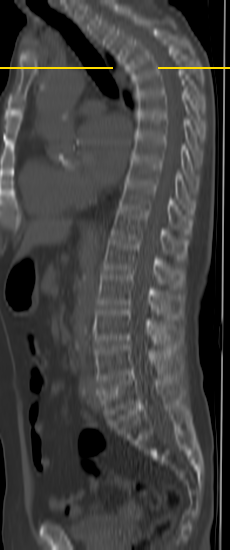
Sagittal CT along the spine; the yellow line, broken over the vertebra, marks the level of the next picture.
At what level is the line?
Level: T5.
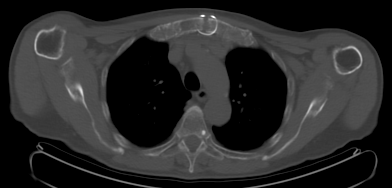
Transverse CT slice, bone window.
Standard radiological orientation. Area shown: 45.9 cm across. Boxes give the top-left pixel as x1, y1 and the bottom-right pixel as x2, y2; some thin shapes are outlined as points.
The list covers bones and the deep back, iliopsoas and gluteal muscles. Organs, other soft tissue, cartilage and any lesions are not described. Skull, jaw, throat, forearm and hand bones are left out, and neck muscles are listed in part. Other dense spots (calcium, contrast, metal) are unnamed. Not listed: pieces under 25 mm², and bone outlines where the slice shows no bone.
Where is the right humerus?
At x1=34 y1=25 x2=65 y2=59.
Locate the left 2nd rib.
At x1=272 y1=53 x2=285 y2=68.
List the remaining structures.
Sternum: x1=177 y1=15 x2=228 y2=36
Right 3rd rib: x1=102 y1=69 x2=106 y2=85
Left 4th rib: x1=284 y1=106 x2=290 y2=121
Left 1st rib: x1=243 y1=34 x2=254 y2=45
Right 6th rib: outline 175,135 177,137 176,142 160,153 154,156 142,153 142,150 155,149 166,144
Part of T4: x1=189 y1=106 x2=201 y2=112
T5 vertebra: x1=179 y1=110 x2=207 y2=138 and x1=185 y1=152 x2=197 y2=171
Left 6th rib: outline 207,135 215,144 226,150 252,153 256,156 245,159 226,157 209,145 205,139
Left 5th rib: x1=270 y1=133 x2=280 y2=146
Right 2nd rib: x1=116 y1=39 x2=133 y2=54
Right deep back muscles: x1=164 y1=153 x2=187 y2=167
Left scapula: outline 325,93 326,99 321,109 314,116 309,115 305,118 294,139 280,152 263,159 263,155 275,153 293,137 312,100 and x1=326 y1=81 x2=331 y2=88
Right 5th rib: x1=115 y1=135 x2=127 y2=146
Right 4th rib: x1=102 y1=103 x2=108 y2=120
Left deep back muscles: x1=197 y1=155 x2=220 y2=168
Part of T6: x1=197 y1=141 x2=222 y2=159 and x1=178 y1=140 x2=188 y2=151
Right 1st rib: x1=150 y1=26 x2=162 y2=39
Left 3rd rib: x1=288 y1=80 x2=293 y2=93
Right scapula: outline 70,58 73,67 70,77 73,81 79,81 96,129 108,143 120,144 123,148 121,153 99,139 92,128 87,110 71,97 61,72 62,65
Left humerus: x1=332 y1=45 x2=362 y2=74